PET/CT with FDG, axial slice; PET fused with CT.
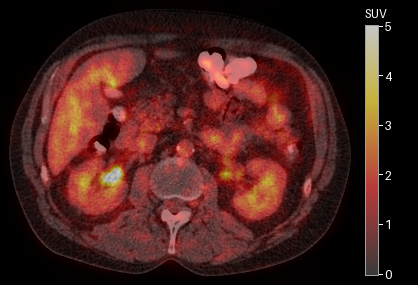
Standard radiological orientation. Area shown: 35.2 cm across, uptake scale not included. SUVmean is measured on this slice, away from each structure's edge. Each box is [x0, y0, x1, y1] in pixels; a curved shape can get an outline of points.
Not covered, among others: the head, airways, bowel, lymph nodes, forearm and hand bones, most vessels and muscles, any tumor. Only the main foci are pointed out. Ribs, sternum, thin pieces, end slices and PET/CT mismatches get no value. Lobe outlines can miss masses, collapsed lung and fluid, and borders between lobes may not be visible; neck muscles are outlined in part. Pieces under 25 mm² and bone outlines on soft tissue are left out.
Abdomen.
| Structure | Location | Uptake |
|---|---|---|
| left kidney | [232, 158, 285, 219] | SUVmean about 2.3 |
| right kidney | [68, 158, 127, 213] | SUVmean about 2.2 |
| liver | [48, 49, 145, 173] and [156, 49, 178, 57] | SUVmean about 2.0 |
| pancreas | [136, 100, 173, 130] | SUVmean about 1.4 |
| aorta | [177, 138, 193, 156] | SUVmean about 1.8 |
| inferior vena cava | [134, 134, 156, 151] | SUVmean about 1.9 |
| left deep back muscles | [179, 220, 242, 261] | SUVmean about 0.7 |
| right deep back muscles | [99, 219, 165, 259] | SUVmean about 0.7 |
| left psoas | [205, 178, 216, 208] | - |
| right psoas | [129, 168, 147, 205] | SUVmean about 1.0 |
| vertebrae (parts of two levels) | [160, 157, 179, 164] and [162, 211, 188, 253] | SUVmean about 0.9 |
| right rib | [42, 166, 47, 179] | - |
| left rib | [305, 178, 310, 194] | - |
On PET there is increased uptake at [102, 168, 121, 183], in or next to the right kidney (peak over SUV 5, where the scale ends).